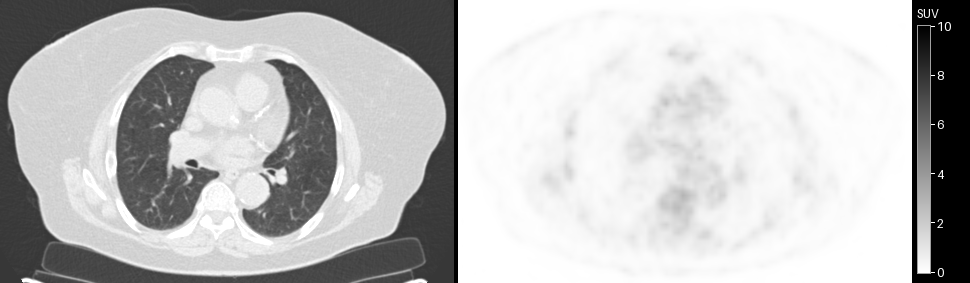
FDG PET/CT, transverse slice (lung window); left: CT; right: PET, darker meaning more uptake.
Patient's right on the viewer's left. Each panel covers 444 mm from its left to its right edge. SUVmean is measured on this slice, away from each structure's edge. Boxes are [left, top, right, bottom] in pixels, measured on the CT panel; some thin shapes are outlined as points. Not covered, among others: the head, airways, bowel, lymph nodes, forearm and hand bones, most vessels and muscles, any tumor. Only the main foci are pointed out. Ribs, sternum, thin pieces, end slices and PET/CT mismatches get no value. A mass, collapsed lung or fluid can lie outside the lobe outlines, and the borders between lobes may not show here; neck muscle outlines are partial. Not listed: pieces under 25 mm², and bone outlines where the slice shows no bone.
The slice passes through the chest.
Structures:
- Left lower lobe: [243, 159, 336, 237] and [264, 165, 274, 173]; SUVmean 0.4
- Right lower lobe: [121, 162, 219, 229]; SUVmean 0.4
- Right middle lobe: [164, 134, 169, 149]
- Left upper lobe: [264, 59, 336, 169]; SUVmean 0.3
- Right upper lobe: [116, 54, 214, 190]; SUVmean 0.3
- Myocardium: [260, 114, 280, 133]
- Left atrium: [217, 136, 249, 161]; SUVmean 1.3
- Right ventricle: [233, 73, 268, 107]; SUVmean 1.3
- Aorta: [200, 87, 237, 124] and [235, 173, 268, 206]; SUVmean 1.3
- Pulmonary artery: [173, 139, 203, 160]; SUVmean 1.3
- Left deep back muscles: [221, 231, 256, 252]; SUVmean 0.7
- Right deep back muscles: [183, 228, 211, 247]; SUVmean 0.8
- Left scapula: [345, 185, 358, 200]
- Right scapula: [83, 170, 105, 199]
- Sternum: [211, 48, 243, 61]
- Vertebrae (parts of two levels): [201, 182, 234, 210] and [203, 216, 209, 221] and [223, 218, 232, 223] and [200, 221, 232, 237]; SUVmean 2.1
- Right ribs: [157, 48, 172, 61] and [110, 94, 125, 124] and [106, 151, 115, 178] and [118, 201, 140, 232] and [170, 206, 201, 237]
- Left ribs: [287, 56, 294, 61] and [329, 102, 340, 132] and [332, 167, 342, 195] and [233, 210, 269, 243] and [297, 215, 322, 238]